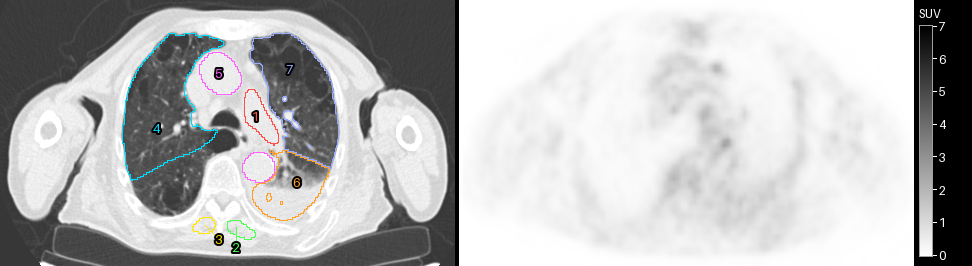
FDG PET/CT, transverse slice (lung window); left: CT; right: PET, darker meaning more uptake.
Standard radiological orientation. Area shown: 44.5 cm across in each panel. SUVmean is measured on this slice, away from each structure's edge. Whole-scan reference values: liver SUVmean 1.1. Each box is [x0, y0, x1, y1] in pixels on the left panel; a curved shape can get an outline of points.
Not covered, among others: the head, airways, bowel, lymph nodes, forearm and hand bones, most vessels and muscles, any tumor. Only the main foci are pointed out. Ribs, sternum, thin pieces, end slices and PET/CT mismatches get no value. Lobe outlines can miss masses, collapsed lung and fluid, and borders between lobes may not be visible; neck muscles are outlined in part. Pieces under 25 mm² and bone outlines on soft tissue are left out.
The slice passes through the chest.
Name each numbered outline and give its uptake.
1: pulmonary artery, mean SUV 1.1, similar to the liver
2: left paraspinal muscles, mean SUV 0.6
3: right paraspinal muscles, mean SUV 0.5
4: upper lobe of the right lung, mean SUV 0.2, well below the liver
5: aorta, mean SUV 0.9, below the liver
6: lower lobe of the left lung, mean SUV 0.9, below the liver
7: upper lobe of the left lung, mean SUV 0.2, well below the liver
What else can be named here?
Lower lobe of the right lung: outline 221,129 231,130 237,145 216,152 206,161 200,188 191,206 181,213 162,216 139,200 131,181 168,161 201,149; mean SUV 0.2, well below the liver
Left humerus: [396, 115, 421, 150]; mean SUV 0.3
Right humerus: [35, 110, 61, 147]; mean SUV 0.3
Left scapula: outline 334,211 337,213 335,220 323,237 310,248 299,249 297,247 299,245 308,238 316,236 324,228
Sternum: [211, 20, 250, 38]
Vertebrae (parts of two levels): [205, 157, 241, 196] and [207, 200, 218, 211] and [225, 201, 238, 211] and [207, 207, 238, 226] and [242, 218, 249, 225]; mean SUV 1.4
Right ribs: [120, 77, 129, 110] and [116, 138, 122, 158] and [118, 168, 127, 184] and outline 202,189 208,194 190,221 166,227 153,224 157,219 186,212 200,198 and [126, 193, 140, 214]
Left ribs: [332, 75, 341, 104] and [336, 144, 343, 166] and [325, 176, 336, 194] and outline 242,191 258,214 272,223 287,225 296,232 273,233 253,224 239,198 and [308, 201, 324, 220]